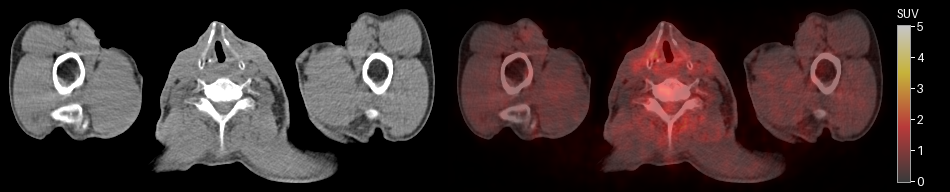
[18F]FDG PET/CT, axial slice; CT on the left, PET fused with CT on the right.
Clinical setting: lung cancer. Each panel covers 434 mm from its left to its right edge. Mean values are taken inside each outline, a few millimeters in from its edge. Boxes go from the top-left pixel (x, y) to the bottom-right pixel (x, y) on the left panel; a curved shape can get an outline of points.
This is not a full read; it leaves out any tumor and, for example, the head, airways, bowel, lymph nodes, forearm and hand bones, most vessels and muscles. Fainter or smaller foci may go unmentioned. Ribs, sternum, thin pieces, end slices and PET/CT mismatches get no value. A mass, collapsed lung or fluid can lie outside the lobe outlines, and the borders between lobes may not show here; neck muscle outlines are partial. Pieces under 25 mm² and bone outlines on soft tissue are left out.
Level of the lower cervical spine.
[{"structure": "left deep back muscles (part)", "location": "(230, 120) to (249, 144)", "uptake": "SUVmean 1.2"}, {"structure": "right deep back muscles (part)", "location": "(187, 117) to (212, 145)", "uptake": "SUVmean 1.0"}, {"structure": "left humerus", "location": "(363, 52) to (392, 93)", "uptake": "SUVmean 0.7"}, {"structure": "right humerus", "location": "(53, 52) to (84, 94)", "uptake": "SUVmean 0.6"}, {"structure": "right scapula", "location": "(53, 104) to (80, 121)", "uptake": "SUVmean 0.5"}, {"structure": "cervical vertebrae (parts of two levels)", "location": "(198, 79) to (255, 99) and outline (192, 97) (208, 100) (221, 116) (228, 114) (240, 100) (252, 99) (254, 104) (236, 110) (223, 123) (221, 138) (220, 123) (208, 112) (189, 102)", "uptake": "SUVmean 1.6"}]